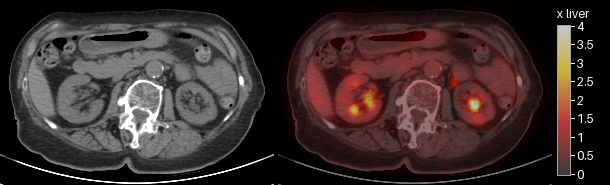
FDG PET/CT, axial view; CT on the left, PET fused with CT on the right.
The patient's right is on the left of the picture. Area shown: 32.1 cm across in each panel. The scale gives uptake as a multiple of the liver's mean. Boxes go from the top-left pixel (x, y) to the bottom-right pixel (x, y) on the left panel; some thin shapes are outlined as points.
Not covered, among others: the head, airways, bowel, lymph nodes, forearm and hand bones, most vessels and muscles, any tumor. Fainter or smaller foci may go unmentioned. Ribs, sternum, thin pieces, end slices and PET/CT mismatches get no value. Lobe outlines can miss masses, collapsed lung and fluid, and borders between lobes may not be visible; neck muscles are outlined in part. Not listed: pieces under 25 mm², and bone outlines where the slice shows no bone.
Abdomen.
On this slice:
- Left kidney: (175, 83) to (217, 124); mean uptake 1.0 times the liver's
- Right kidney: (57, 75) to (103, 123); mean uptake 1.2 times the liver's
- Liver: (28, 60) to (54, 115); mean uptake on this slice 1.0 times the whole liver's mean
- Pancreas: (100, 56) to (124, 73); mean uptake 0.7 times the liver's
- Stomach: (86, 29) to (167, 54); mean uptake 0.6 times the liver's
- Aorta: (146, 60) to (163, 77); mean uptake 0.7 times the liver's
- Inferior vena cava: (114, 69) to (128, 79)
- Left deep back muscles: (141, 129) to (196, 157); mean uptake 0.4 times the liver's
- Right deep back muscles: (73, 128) to (127, 150); mean uptake 0.3 times the liver's
- Left psoas: (164, 93) to (172, 118)
- Right psoas: (109, 91) to (116, 113)
- Vertebrae (parts of two levels): (119, 80) to (167, 133) and (125, 121) to (137, 147) and (141, 124) to (149, 131); mean uptake 0.6 times the liver's
- Right ribs: (22, 78) to (26, 89) and (45, 120) to (55, 128)
- Left rib: (224, 113) to (231, 120)
On PET there is increased uptake at (191, 99) to (201, 110), in or next to the left kidney (peak above 4 times the liver's mean, the top of the scale). On PET there is increased uptake at (72, 104) to (80, 114) and (86, 91) to (94, 107), in or next to the right kidney (brightest of these: peak uptake 3.4 times the liver's mean).